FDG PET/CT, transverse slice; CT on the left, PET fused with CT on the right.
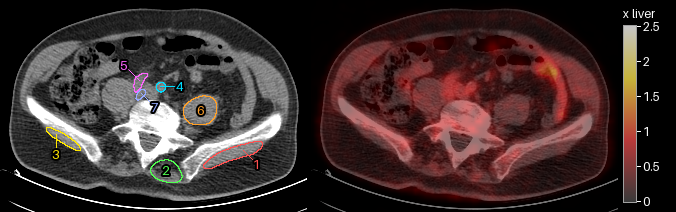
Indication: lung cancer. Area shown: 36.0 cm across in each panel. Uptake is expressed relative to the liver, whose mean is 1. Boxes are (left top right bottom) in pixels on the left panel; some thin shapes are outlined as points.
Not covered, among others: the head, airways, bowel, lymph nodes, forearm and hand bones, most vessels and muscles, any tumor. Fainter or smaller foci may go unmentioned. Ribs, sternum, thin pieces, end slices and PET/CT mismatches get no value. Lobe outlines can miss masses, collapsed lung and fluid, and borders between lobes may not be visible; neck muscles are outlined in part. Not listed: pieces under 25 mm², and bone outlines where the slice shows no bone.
Lower abdomen, at the iliac crests.
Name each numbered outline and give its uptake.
1: left gluteus medius, mean uptake 0.3 times the liver's
2: left deep back muscles, mean uptake 0.4 times the liver's
3: right gluteus medius
4: left common iliac artery
5: right iliac artery
6: left psoas, mean uptake 0.3 times the liver's
7: right common iliac vein
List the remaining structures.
Left common iliac vein: (145 87 156 97)
Right deep back muscles: (103 147 138 175); mean uptake 0.3 times the liver's
Right psoas: (102 79 133 115); mean uptake 0.4 times the liver's
Left ilium: outline 274,115 280,117 280,124 273,135 218,150 200,164 190,179 187,178 183,161 200,146 240,136; mean uptake 0.5 times the liver's
Right ilium: outline 29,98 56,118 91,137 101,154 100,157 92,161 71,136 34,115 27,103; mean uptake 0.6 times the liver's
Vertebrae (parts of two levels): (131 101 178 128) and outline 128,122 134,123 143,131 156,130 156,127 161,130 173,128 192,143 175,148 168,147 143,167 134,141 129,137 121,140 112,130 113,127; mean uptake 0.4 times the liver's